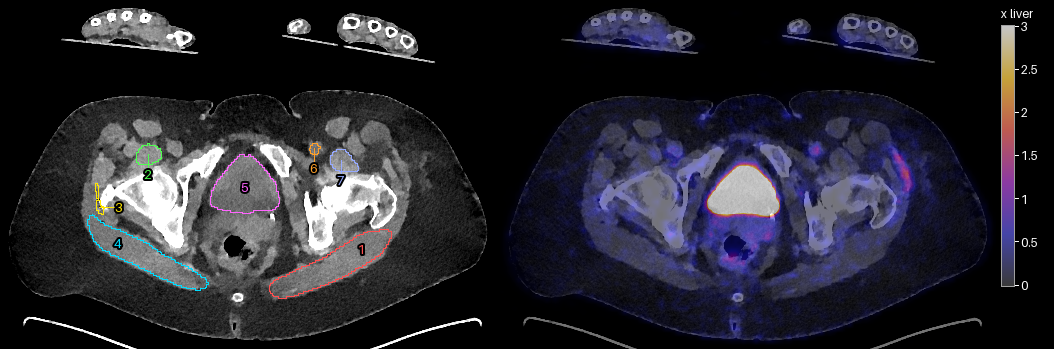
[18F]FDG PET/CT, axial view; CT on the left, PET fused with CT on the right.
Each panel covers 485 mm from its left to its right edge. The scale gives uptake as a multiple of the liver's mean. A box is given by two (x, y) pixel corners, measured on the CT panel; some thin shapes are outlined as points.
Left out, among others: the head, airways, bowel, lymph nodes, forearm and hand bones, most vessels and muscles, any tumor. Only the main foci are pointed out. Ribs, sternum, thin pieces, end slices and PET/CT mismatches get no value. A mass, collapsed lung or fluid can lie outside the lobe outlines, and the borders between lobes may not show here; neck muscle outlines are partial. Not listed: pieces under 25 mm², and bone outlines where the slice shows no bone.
Pelvic level.
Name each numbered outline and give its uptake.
1: left gluteus maximus, mean uptake 0.2 times the liver's
2: right iliopsoas, mean uptake 0.2 times the liver's
3: right gluteus medius
4: right gluteus maximus, mean uptake 0.2 times the liver's
5: urinary bladder, peak above 3 times the liver's mean, the top of the scale
6: left femoral vein
7: left iliopsoas, mean uptake 0.1 times the liver's
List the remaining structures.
Right femoral artery: (167, 142)-(174, 150)
Right femoral vein: (172, 143)-(181, 154)
Left ischium: (303, 193)-(336, 250); mean uptake 0.2 times the liver's
Left pubic bone: (254, 142)-(290, 177); mean uptake 0.3 times the liver's
Right acetabulum, superior pubic ramus and ischium: outline (216, 145) (227, 145) (227, 152) (207, 177) (191, 177) (187, 182) (187, 201) (181, 219) (183, 244) (171, 247) (153, 226) (151, 217) (181, 203) (182, 188) (176, 178) (177, 171); mean uptake 0.3 times the liver's
Coccyx or lowest sacrum: (233, 293)-(242, 301)
Left femur: (322, 176)-(398, 227); mean uptake 0.2 times the liver's
Right femur: (99, 168)-(176, 218); mean uptake 0.1 times the liver's